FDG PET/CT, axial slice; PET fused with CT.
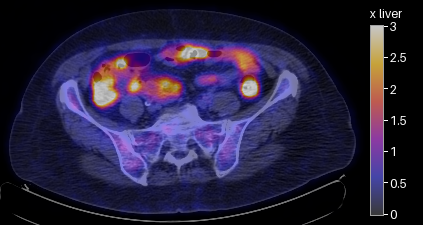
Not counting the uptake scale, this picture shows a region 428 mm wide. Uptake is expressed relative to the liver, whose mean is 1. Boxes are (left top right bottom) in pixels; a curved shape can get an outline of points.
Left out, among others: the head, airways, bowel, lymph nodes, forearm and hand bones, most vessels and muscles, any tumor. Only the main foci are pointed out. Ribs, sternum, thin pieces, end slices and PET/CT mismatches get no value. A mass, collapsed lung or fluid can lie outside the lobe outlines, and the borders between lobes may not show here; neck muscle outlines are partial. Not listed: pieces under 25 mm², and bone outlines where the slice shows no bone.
Pelvis.
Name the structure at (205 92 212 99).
Left iliac artery.
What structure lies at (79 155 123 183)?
Right gluteus maximus, mean uptake 0.3 times the liver's.
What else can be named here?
Right psoas: (120 95 142 118); mean uptake 0.4 times the liver's
Right iliac vein: (148 105 155 112)
Right iliac artery: (145 99 151 105)
Sacrum: (128 109 226 172); mean uptake 0.7 times the liver's
Left deep back muscles: (184 163 210 182); mean uptake 0.3 times the liver's
Right ilium: outline 69,80 75,81 81,103 90,116 106,128 117,132 128,131 131,148 146,165 145,185 134,181 122,171 110,137 61,101 61,86; mean uptake 0.8 times the liver's
Left gluteus maximus: (237 143 280 175); mean uptake 0.2 times the liver's
Left iliopsoas: (210 89 273 119); mean uptake 0.3 times the liver's
Left iliac vein: (197 99 207 108)
Right gluteus medius: outline 62,110 69,111 104,137 113,147 116,159 109,160 73,139 63,125; mean uptake 0.4 times the liver's
Left ilium: outline 284,71 292,74 297,81 295,95 290,94 278,100 247,124 238,147 237,162 226,174 219,177 214,169 214,156 226,136 227,121 247,119 260,110 273,94; mean uptake 0.7 times the liver's
Right deep back muscles: (150 165 174 184); mean uptake 0.3 times the liver's
Right iliacus: (92 113 121 128)
Left gluteus medius: (242 96 295 151); mean uptake 0.3 times the liver's
There is also increased uptake at (93 68 117 106), (241 77 257 96), (113 57 127 68) and (237 53 250 68) (brightest of these: peak above 3 times the liver's mean, the top of the scale), outside the named organs. Uptake is also increased at (176 45 209 60) and (159 79 179 93) (brightest of these: peak above 3 times the liver's mean, the top of the scale).